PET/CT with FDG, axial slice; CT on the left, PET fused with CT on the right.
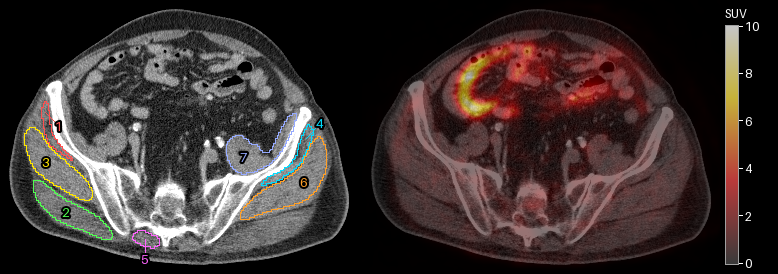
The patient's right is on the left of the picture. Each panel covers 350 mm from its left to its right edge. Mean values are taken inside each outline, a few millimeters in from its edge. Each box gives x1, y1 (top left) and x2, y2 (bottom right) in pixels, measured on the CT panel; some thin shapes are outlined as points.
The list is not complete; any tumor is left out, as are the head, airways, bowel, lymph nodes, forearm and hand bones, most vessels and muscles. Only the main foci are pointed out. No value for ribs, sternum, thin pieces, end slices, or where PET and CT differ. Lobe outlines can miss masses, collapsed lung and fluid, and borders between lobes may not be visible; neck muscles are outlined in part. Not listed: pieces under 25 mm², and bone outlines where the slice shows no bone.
Pelvis.
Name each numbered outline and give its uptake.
1: right gluteus minimus
2: right gluteus maximus, SUVmean 0.5
3: right gluteus medius, SUVmean 0.8
4: left gluteus minimus
5: right deep back muscles, SUVmean 0.6
6: left gluteus medius, SUVmean 0.7
7: left iliopsoas, SUVmean 0.7
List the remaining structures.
Left iliac artery: x1=217 y1=136 x2=223 y2=146
Right iliac artery: x1=133 y1=123 x2=140 y2=129
Left iliac vein: x1=204 y1=149 x2=219 y2=162
Right iliac vein: x1=127 y1=133 x2=139 y2=146
Left deep back muscles: x1=175 y1=238 x2=197 y2=251
Left gluteus maximus: x1=217 y1=210 x2=308 y2=251; SUVmean 0.6
Right iliopsoas: x1=66 y1=113 x2=125 y2=160; SUVmean 0.7
Left ilium: outline 301,107 309,110 309,118 288,165 253,186 222,234 206,242 210,221 226,192 227,178 251,175 269,166 286,146; SUVmean 0.9
Right ilium: outline 53,81 62,83 60,103 72,143 89,158 112,166 115,192 125,215 125,234 116,231 104,214 86,167 56,138 47,92 47,86; SUVmean 0.8
Sacrum: x1=115 y1=167 x2=226 y2=246; SUVmean 1.0
There is also increased uptake at x1=94 y1=47 x2=147 y2=117, x1=161 y1=45 x2=170 y2=56 and x1=209 y1=89 x2=227 y2=101 (highest among them: peak above SUV 10, the top of the scale), outside the named organs.